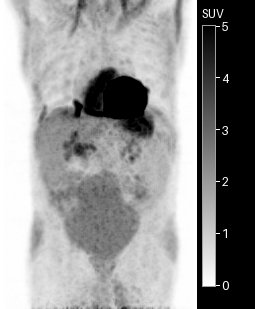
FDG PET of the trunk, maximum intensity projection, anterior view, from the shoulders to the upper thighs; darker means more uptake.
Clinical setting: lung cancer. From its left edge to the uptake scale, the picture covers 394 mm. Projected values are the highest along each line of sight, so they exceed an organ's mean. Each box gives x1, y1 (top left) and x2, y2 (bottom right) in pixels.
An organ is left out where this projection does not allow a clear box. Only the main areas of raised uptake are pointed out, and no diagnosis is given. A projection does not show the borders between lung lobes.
Visible uptake, head to foot:
- Heart: x1=71 y1=64 x2=150 y2=119; peak over SUV 5, where the scale ends
- Liver: x1=34 y1=106 x2=120 y2=195; projected value about SUV 2.4
- Stomach: x1=78 y1=105 x2=155 y2=153; peak over SUV 5, where the scale ends
- Right kidney: x1=56 y1=122 x2=84 y2=165; peak SUV 4.6 in this picture
- Left kidney: x1=114 y1=112 x2=146 y2=167; peak SUV 4.0 in this picture
Focal uptake in the chest, right of the midline, at x1=72 y1=98 x2=83 y2=118: peak over SUV 5, where the scale ends. Increased uptake at the levels from the lower neck down to the chest, right of the midline covers x1=71 y1=0 x2=88 y2=32 (peak SUV 4.4 in this picture). A focus of increased uptake lies in the lower neck, left of the midline, at x1=119 y1=0 x2=127 y2=17; peak SUV 4.2 in this picture. A focus of increased uptake lies in the lower neck, left of the midline, at x1=124 y1=0 x2=147 y2=20; peak SUV 3.4 in this picture. An area of increased uptake lies at the level of the chest, 15 cm left of the midline, covering x1=174 y1=0 x2=181 y2=30; peak SUV 3.1 in this picture. Focal uptake in the lower neck or upper chest, left of the midline, at x1=104 y1=0 x2=111 y2=9: peak SUV 3.0 in this picture.